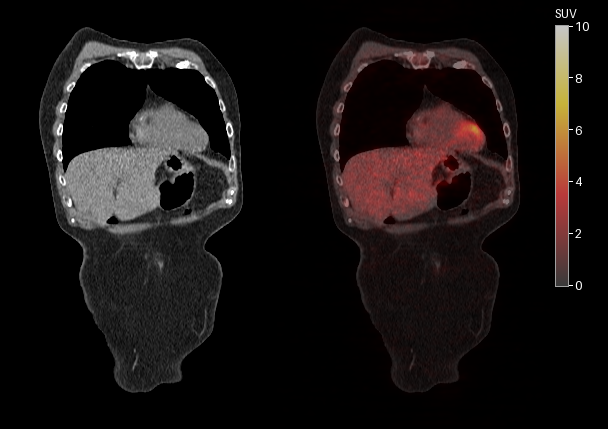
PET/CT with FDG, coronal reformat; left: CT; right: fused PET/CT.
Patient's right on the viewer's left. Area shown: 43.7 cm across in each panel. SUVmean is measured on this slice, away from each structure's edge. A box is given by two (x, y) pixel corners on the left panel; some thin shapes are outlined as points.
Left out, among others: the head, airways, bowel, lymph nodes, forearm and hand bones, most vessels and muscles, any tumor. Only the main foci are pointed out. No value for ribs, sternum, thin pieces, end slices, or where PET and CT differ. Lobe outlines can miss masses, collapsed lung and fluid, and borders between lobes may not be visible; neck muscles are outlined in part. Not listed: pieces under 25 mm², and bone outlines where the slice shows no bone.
The plane lies in the front part of the trunk.
Anatomy and uptake:
- Liver: (65, 148)-(175, 222); SUVmean 1.8
- Right lower lobe: outline (75, 142) (92, 142) (93, 144) (99, 144) (100, 147) (93, 147) (73, 154) (64, 168) (63, 146) (74, 144)
- Right middle lobe: (63, 96)-(140, 145); SUVmean 0.2
- Left upper lobe: (147, 69)-(228, 154); SUVmean 0.2
- Right upper lobe: (71, 62)-(146, 104); SUVmean 0.2
- Stomach: (155, 154)-(195, 209); SUVmean 0.7
- Myocardium: (178, 120)-(208, 151); SUVmean 2.8
- Right atrium: (139, 120)-(145, 125) and (137, 127)-(140, 132)
- Left ventricle: (187, 127)-(205, 147); SUVmean 3.1
- Right ventricle: (137, 103)-(188, 149); SUVmean 1.4
- Sternum: (132, 52)-(155, 66)
- Right ribs: (79, 64)-(89, 72) and (67, 82)-(74, 91) and (60, 103)-(66, 111) and (57, 126)-(62, 134) and (57, 150)-(61, 160) and (59, 176)-(64, 184) and (63, 197)-(70, 205)
- Left ribs: (189, 62)-(197, 68) and (205, 77)-(214, 87) and (219, 101)-(224, 111) and (227, 124)-(232, 138) and (229, 155)-(234, 169)